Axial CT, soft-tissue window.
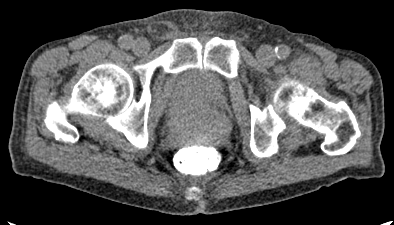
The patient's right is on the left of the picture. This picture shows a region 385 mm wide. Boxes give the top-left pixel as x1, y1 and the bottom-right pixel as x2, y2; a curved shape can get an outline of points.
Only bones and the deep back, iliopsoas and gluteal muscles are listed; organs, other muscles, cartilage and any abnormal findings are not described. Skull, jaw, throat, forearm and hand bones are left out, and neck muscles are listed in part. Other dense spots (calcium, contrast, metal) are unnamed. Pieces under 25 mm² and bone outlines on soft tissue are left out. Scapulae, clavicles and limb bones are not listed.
Pelvic level.
Left hip bone at x1=250 y1=104 x2=284 y2=157 and x1=204 y1=38 x2=238 y2=77. Right hip bone: outline 184,38 195,38 200,44 200,65 180,72 164,71 158,66 152,72 147,142 143,148 138,148 107,119 141,98 144,87 135,67 154,61 173,45 175,39. The coccyx or lowest sacrum is at x1=188 y1=187 x2=197 y2=197. The left gluteus maximus is at x1=215 y1=156 x2=338 y2=197. Right gluteus maximus at x1=28 y1=138 x2=169 y2=195. The right gluteus medius is at x1=36 y1=93 x2=46 y2=118. The left iliopsoas is at x1=290 y1=55 x2=326 y2=91. The right iliopsoas is at x1=85 y1=41 x2=123 y2=60.